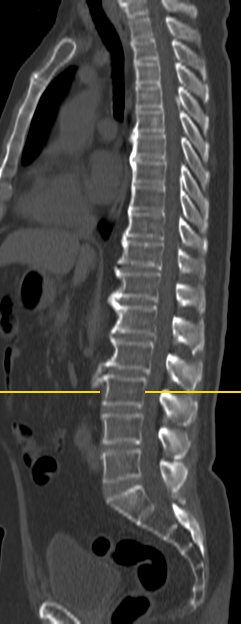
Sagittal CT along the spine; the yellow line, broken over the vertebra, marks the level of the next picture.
The line runs through the body of L3.
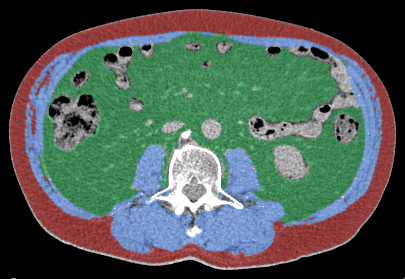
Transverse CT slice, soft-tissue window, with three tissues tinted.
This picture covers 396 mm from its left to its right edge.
Cross-sectional areas at the third lumbar vertebra:
Blue: skeletal muscle, 162 cm²
Red: subcutaneous fat, 164 cm²
Green: visceral fat, 315 cm²